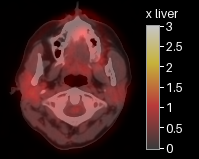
FDG PET/CT, axial slice; fused image.
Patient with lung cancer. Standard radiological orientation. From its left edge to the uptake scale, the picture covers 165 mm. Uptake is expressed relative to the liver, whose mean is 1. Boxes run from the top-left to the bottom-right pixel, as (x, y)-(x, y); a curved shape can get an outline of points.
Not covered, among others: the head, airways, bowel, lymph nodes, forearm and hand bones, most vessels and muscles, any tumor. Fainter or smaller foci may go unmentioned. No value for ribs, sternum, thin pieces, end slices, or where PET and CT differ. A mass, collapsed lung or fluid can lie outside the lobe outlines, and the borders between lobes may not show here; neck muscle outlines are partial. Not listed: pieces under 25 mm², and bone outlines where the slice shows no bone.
Level of the upper cervical spine.
The cervical vertebrae (parts of two levels) are at outline (73, 88) (91, 94) (106, 106) (96, 109) (88, 118) (72, 125) (43, 104) (54, 95) and (70, 94)-(79, 103).